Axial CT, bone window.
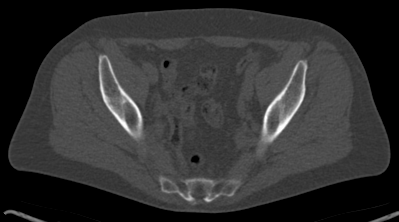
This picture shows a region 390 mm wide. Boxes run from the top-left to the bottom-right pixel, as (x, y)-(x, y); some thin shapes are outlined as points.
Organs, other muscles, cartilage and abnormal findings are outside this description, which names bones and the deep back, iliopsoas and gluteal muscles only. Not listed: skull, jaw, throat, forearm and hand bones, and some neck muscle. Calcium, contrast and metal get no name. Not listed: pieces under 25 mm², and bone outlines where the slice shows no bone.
The slice passes through the pelvis.
Left iliac bone at (257, 60)-(306, 153). Right iliac bone: (99, 54)-(143, 142). The sacrum is at (159, 176)-(240, 202). Left gluteus maximus at outline (341, 126) (349, 136) (349, 149) (343, 155) (288, 173) (255, 192) (242, 190) (245, 182) (277, 157) (320, 142). Right gluteus maximus at outline (59, 122) (140, 162) (152, 174) (160, 193) (151, 195) (112, 170) (60, 152) (51, 139) (51, 131). Left gluteus medius: (284, 54)-(349, 145). Right gluteus medius: outline (70, 56) (78, 57) (79, 93) (107, 132) (123, 141) (114, 141) (87, 128) (79, 130) (57, 119) (54, 76) (59, 63). Left gluteus minimus: outline (316, 57) (323, 60) (318, 74) (317, 93) (312, 104) (296, 121) (294, 116) (307, 95) (308, 66). The right gluteus minimus is at outline (87, 53) (92, 54) (95, 62) (99, 96) (115, 124) (94, 110) (85, 93) (80, 71) (82, 57). The left iliopsoas muscle is at (254, 44)-(303, 99). Right iliopsoas muscle: (104, 43)-(147, 99).